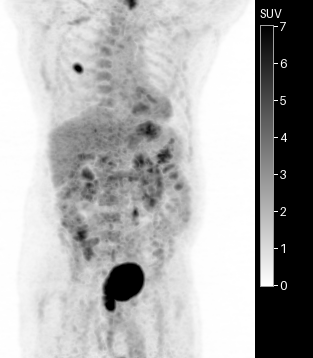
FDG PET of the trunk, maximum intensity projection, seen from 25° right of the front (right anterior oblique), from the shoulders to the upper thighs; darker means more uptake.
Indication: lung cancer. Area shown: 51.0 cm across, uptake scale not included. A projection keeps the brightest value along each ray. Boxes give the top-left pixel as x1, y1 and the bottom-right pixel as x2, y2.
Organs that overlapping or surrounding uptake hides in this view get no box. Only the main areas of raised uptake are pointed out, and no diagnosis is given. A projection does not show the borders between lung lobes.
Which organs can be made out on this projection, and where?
| Structure | Location | Uptake |
|---|---|---|
| heart | x1=104 y1=77 x2=177 y2=125 | peak SUV 4.8 in this picture |
| liver | x1=47 y1=103 x2=158 y2=198 | projected value about SUV 3.0 |
| right kidney | x1=61 y1=151 x2=98 y2=198 | peak SUV 5.8 in this picture |
| left kidney | x1=127 y1=153 x2=170 y2=218 | peak SUV 6.3 in this picture |
| urinary bladder | x1=101 y1=261 x2=146 y2=304 | peak above SUV 7, the top of the scale |
A focus of increased uptake lies in the right lung field, in or next to the right upper lobe, at x1=72 y1=63 x2=84 y2=74; peak above SUV 7, the top of the scale. There is a focus of increased uptake in the lower neck, near the midline (peak SUV 6.7 in this picture), at x1=122 y1=0 x2=138 y2=10. Focal uptake over the portal and splenic vein, at x1=100 y1=156 x2=108 y2=163: peak SUV 5.3 in this picture.
Further increased uptake at x1=73 y1=227 x2=91 y2=247, x1=102 y1=295 x2=116 y2=312, x1=156 y1=147 x2=171 y2=164, x1=83 y1=246 x2=93 y2=260 and x1=131 y1=208 x2=139 y2=218 (brightest of these: peak above SUV 7, the top of the scale) lies outside the named organs, though on this projection it may overlap them. There is also increased uptake at x1=106 y1=173 x2=122 y2=182 on this projection (peak SUV 5.1 in this picture).